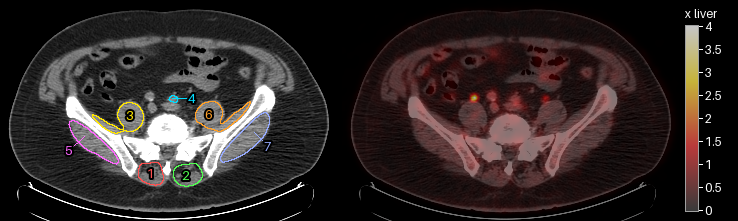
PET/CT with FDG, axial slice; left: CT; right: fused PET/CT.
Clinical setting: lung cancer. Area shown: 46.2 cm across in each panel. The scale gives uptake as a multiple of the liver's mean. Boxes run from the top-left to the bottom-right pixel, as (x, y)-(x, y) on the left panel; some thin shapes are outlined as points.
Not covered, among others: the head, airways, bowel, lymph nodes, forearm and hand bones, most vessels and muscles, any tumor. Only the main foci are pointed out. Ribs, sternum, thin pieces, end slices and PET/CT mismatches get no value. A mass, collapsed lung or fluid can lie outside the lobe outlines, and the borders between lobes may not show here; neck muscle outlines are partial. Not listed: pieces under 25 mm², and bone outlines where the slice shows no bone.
Pelvic level.
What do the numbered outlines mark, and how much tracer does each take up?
1: right deep back muscles, mean uptake 0.4 times the liver's
2: left deep back muscles, mean uptake 0.3 times the liver's
3: right iliopsoas, mean uptake 0.4 times the liver's
4: left iliac artery
5: right gluteus medius, mean uptake 0.4 times the liver's
6: left iliopsoas, mean uptake 0.3 times the liver's
7: left gluteus medius, mean uptake 0.3 times the liver's
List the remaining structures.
Right iliac artery: (145, 92)-(153, 101)
Left common iliac vein: (162, 102)-(178, 111)
Right common iliac vein: (147, 103)-(156, 113)
Right gluteus maximus: (103, 166)-(119, 173)
Left ilium: outline (261, 86) (273, 93) (272, 107) (254, 116) (224, 145) (217, 157) (215, 168) (209, 175) (204, 168) (204, 163) (215, 134) (224, 132) (245, 115); mean uptake 0.5 times the liver's
Right ilium: outline (70, 97) (74, 97) (85, 113) (98, 125) (120, 137) (136, 165) (130, 176) (123, 169) (120, 158) (107, 142) (86, 124) (67, 114) (67, 100); mean uptake 0.6 times the liver's
Sacrum: (124, 136)-(184, 154) and (180, 135)-(211, 152); mean uptake 0.5 times the liver's
Vertebra: (148, 115)-(186, 136) and (177, 151)-(188, 160) and (147, 154)-(157, 160) and (163, 163)-(169, 173); mean uptake 0.5 times the liver's
Further areas of uptake in the abdomen or pelvis: (129, 95)-(134, 100); peak above 4 times the liver's mean, the top of the scale.